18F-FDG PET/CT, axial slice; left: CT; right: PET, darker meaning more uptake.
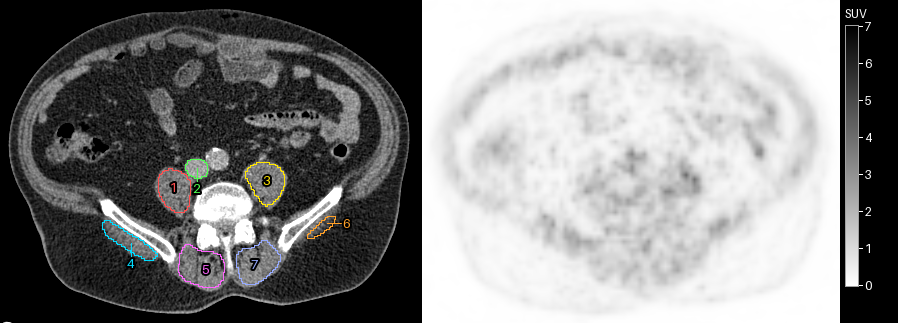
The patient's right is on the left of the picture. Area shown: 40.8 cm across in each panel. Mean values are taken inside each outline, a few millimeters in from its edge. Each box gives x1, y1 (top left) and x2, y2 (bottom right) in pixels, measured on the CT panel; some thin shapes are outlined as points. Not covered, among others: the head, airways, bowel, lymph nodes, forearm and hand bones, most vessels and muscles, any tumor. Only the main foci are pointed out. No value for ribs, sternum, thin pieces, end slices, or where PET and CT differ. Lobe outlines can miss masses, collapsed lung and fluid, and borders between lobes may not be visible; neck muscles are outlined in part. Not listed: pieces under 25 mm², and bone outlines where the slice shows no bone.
Level of the iliac crests.
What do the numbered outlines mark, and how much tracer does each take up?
1: right psoas, SUVmean 1.5
2: inferior vena cava, SUVmean 1.5
3: left psoas, SUVmean 2.1
4: right gluteus medius, SUVmean 1.2
5: right deep back muscles, SUVmean 1.3
6: left gluteus medius
7: left deep back muscles, SUVmean 1.4
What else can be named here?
Aorta: x1=207 y1=148 x2=229 y2=169; SUVmean 2.0
Left ilium: outline 338,185 341,193 337,203 305,227 286,252 282,250 278,243 282,227 312,210; SUVmean 1.6
Right ilium: outline 101,199 109,199 134,224 167,240 175,253 172,263 168,263 146,241 105,215; SUVmean 1.6
Vertebrae (parts of two levels): x1=194 y1=182 x2=252 y2=218 and x1=262 y1=217 x2=267 y2=224 and x1=236 y1=219 x2=255 y2=241 and x1=196 y1=225 x2=213 y2=249 and x1=236 y1=231 x2=249 y2=241 and x1=205 y1=233 x2=218 y2=246 and x1=224 y1=237 x2=229 y2=244 and x1=227 y1=251 x2=232 y2=267; SUVmean 1.7